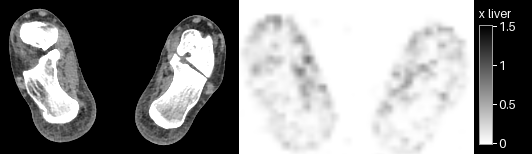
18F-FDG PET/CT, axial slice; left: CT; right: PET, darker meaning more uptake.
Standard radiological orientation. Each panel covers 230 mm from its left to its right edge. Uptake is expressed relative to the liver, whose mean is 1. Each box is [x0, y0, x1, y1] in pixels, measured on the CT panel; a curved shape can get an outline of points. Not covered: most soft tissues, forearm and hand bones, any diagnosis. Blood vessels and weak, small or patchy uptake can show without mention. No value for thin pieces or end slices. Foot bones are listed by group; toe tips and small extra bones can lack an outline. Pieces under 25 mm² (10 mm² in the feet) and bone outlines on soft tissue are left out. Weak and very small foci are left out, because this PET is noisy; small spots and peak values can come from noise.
The slice passes through the ankles or feet.
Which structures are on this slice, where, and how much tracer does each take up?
On this slice:
- Left tarsal bones: [150, 29, 213, 128]; mean uptake 0.1 times the liver's
- Right tarsal bones: [20, 22, 78, 122]; mean uptake 0.1 times the liver's